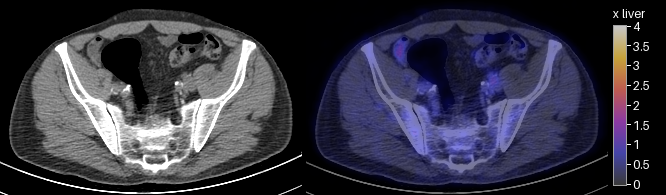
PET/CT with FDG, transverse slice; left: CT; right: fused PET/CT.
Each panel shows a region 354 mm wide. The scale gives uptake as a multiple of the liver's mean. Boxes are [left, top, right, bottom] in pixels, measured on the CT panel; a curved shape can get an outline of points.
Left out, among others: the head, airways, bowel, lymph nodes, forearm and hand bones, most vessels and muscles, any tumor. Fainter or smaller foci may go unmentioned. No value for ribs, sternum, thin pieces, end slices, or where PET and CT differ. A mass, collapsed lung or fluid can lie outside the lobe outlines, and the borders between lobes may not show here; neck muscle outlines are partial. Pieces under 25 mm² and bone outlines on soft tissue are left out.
Pelvis.
The left iliac artery is at [183, 74, 193, 87]. The right iliac artery is at [111, 84, 117, 93]. Left iliac vein at [181, 81, 192, 91]. The right iliac vein is at [117, 85, 122, 91]. Left paraspinal muscles: [171, 165, 181, 171]. The right paraspinal muscles are at [129, 164, 142, 170]. Left gluteus maximus [194, 123, 258, 170]: about 0.3 x liver. Right gluteus maximus [39, 123, 120, 173]: about 0.3 x liver. Left gluteus medius outline 257,59 266,64 271,77 272,91 267,110 215,132 215,126 222,115 252,85: about 0.3 x liver. Right gluteus medius [34, 62, 92, 131]: about 0.4 x liver. The left gluteus minimus is at outline 250,64 252,65 252,76 249,87 242,94 234,97 244,82 246,71. The right gluteus minimus is at outline 54,56 59,59 64,79 80,104 81,111 65,98 59,88 52,62. Left iliopsoas muscle [193, 48, 241, 97]: about 0.2 x liver. The right iliopsoas muscle is at [70, 54, 111, 99], about 0.3 x liver. The left iliac bone is at outline 244,40 255,46 248,56 243,82 223,104 205,142 196,151 193,134 200,103 202,100 221,96 232,85 240,65, about 0.6 x liver. The right iliac bone is at outline 62,43 66,45 69,62 80,84 94,98 105,104 115,131 116,149 113,151 106,145 86,109 69,86 63,61 55,50, about 0.5 x liver. Sacrum [108, 102, 198, 172]: about 0.6 x liver.